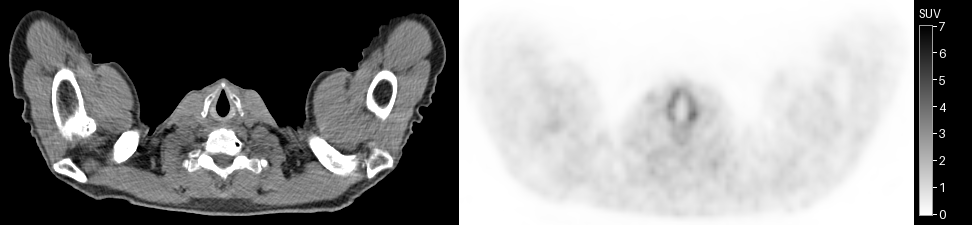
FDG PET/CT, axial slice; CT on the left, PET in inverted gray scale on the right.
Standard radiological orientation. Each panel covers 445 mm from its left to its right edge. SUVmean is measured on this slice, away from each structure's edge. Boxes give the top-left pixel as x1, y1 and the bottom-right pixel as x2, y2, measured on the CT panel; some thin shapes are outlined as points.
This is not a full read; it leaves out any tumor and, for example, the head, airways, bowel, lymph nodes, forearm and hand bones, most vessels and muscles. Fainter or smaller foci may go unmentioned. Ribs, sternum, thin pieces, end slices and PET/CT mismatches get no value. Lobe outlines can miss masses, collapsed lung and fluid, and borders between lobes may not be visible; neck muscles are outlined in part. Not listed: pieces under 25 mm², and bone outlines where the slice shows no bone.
Level of the thoracic inlet.
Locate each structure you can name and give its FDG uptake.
Left deep back muscles, x1=230 y1=171 x2=257 y2=196, SUVmean about 1.0. The right deep back muscles are at x1=188 y1=169 x2=215 y2=195, SUVmean about 1.3. The left clavicle is at x1=311 y1=138 x2=363 y2=175, SUVmean about 0.9. Right clavicle x1=109 y1=132 x2=137 y2=163: SUVmean about 1.0. Left humerus x1=367 y1=69 x2=396 y2=118: SUVmean about 0.5. Right humerus x1=52 y1=66 x2=95 y2=140: SUVmean about 0.8. Left scapula, x1=364 y1=142 x2=391 y2=176, SUVmean about 0.5. Right scapula, x1=54 y1=157 x2=85 y2=181, SUVmean about 0.5. Vertebrae (parts of two levels) x1=204 y1=129 x2=241 y2=153 and outline 195,149 200,149 199,157 203,156 204,159 210,160 218,168 224,169 233,163 240,163 240,165 228,173 226,178 222,178 212,168 202,165 198,156 188,155 and x1=235 y1=156 x2=260 y2=173 and x1=187 y1=159 x2=200 y2=170: SUVmean about 1.8.
Focal uptake in the lower neck, near the midline, at x1=229 y1=97 x2=238 y2=122: peak SUV 4.0 in this picture. Focal uptake in the lower neck, near the midline, at x1=208 y1=90 x2=220 y2=119: peak SUV 3.4 in this picture.